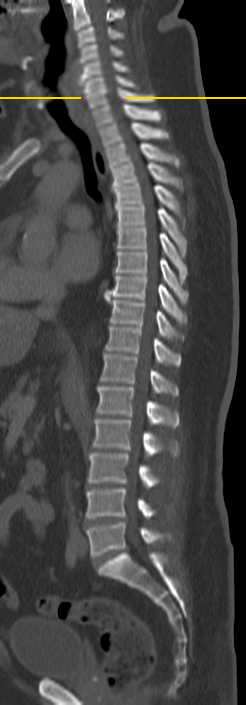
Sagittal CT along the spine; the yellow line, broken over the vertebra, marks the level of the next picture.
Level: C7.
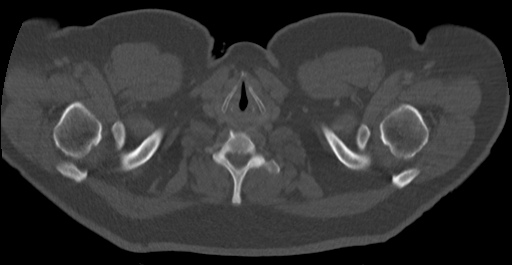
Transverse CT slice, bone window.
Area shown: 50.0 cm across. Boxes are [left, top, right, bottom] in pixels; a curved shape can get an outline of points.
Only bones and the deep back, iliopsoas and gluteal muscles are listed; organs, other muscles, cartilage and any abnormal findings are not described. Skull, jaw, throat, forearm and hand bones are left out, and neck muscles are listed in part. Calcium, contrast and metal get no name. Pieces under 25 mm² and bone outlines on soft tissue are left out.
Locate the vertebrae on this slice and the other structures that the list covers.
C7: outline 231,131 247,135 254,145 254,154 263,157 263,164 249,168 243,175 239,202 232,202 235,185 229,169 215,161 210,151 204,150 215,143 223,145. The part of T1 is at [264, 160, 279, 173]. Left clavicle at outline 324,128 351,151 370,153 373,158 369,168 354,169 344,164 331,147. Right clavicle: [114, 130, 161, 170]. The left humerus is at [379, 104, 428, 159]. The right humerus is at [53, 101, 102, 159]. The left scapula is at [393, 167, 419, 187] and [357, 125, 369, 152]. The right scapula is at [57, 160, 86, 181] and [112, 122, 124, 152]. Left paraspinal muscles (part): [244, 171, 279, 201]. The right paraspinal muscles (part) are at [197, 165, 228, 196].